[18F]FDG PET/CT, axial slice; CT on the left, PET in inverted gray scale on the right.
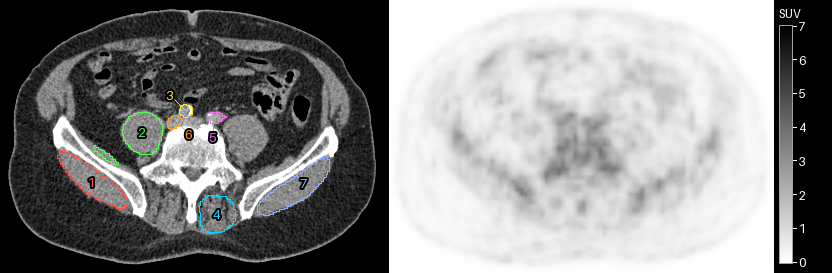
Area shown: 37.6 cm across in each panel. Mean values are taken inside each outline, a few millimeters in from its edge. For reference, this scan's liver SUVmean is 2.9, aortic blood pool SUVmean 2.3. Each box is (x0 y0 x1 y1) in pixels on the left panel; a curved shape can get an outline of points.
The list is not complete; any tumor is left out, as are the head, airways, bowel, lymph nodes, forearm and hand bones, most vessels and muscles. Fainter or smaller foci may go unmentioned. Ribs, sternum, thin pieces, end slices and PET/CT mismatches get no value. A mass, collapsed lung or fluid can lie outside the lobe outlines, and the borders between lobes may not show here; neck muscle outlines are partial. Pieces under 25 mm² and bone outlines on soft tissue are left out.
Pelvis.
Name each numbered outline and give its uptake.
1: right gluteus medius, SUVmean 1.1
2: right psoas and iliacus, SUVmean 1.1
3: right common iliac artery
4: left deep back muscles, SUVmean 0.9
5: left common iliac artery
6: right common iliac vein
7: left gluteus medius, SUVmean 1.1
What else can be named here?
Left common iliac vein: (183 116 202 124)
Right deep back muscles: (150 190 186 231); SUVmean 1.1
Left psoas: (223 116 264 158); SUVmean 1.2
Left iliacus: (302 138 315 151) and (257 169 270 175)
Left ilium: outline 327,125 335,132 336,151 317,158 306,168 274,184 258,199 250,217 242,220 239,204 248,185 283,172 298,161 316,143; SUVmean 2.1
Right ilium: outline 62,115 94,155 138,179 146,199 142,217 134,214 127,193 109,175 64,146 57,148 53,129; SUVmean 2.2
Vertebra: (142 127 239 221); SUVmean 2.9